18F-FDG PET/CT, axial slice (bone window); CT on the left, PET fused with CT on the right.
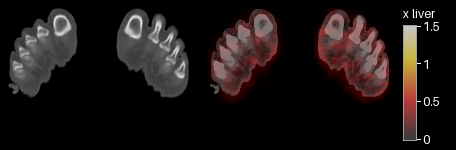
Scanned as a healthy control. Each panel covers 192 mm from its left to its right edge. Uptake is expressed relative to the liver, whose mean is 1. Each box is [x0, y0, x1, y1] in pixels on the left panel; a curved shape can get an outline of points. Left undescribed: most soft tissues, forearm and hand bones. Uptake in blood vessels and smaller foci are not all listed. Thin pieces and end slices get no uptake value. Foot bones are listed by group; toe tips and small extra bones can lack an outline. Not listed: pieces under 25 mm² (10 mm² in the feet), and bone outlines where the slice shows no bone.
Ankle or foot level.
| Structure | Location | Uptake |
|---|---|---|
| left metatarsal and toe bones | outline 158,17 161,19 158,42 164,41 171,32 173,33 166,54 169,55 179,44 175,60 167,70 164,68 166,56 161,54 159,43 153,43 149,38 and [124, 13, 142, 38] and [175, 61, 184, 79] | mean uptake 0.1 times the liver's |
| right metatarsal and toe bones | outline 38,25 48,32 46,42 36,41 35,50 29,54 32,60 29,65 24,62 19,48 28,48 26,35 36,38 and [53, 14, 70, 36] and [13, 61, 23, 78] | mean uptake 0.0 times the liver's |